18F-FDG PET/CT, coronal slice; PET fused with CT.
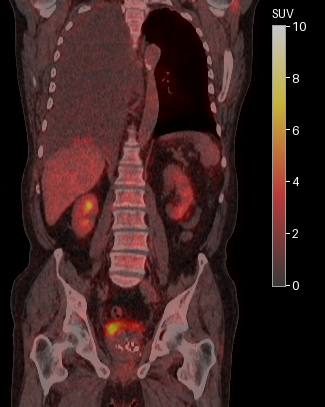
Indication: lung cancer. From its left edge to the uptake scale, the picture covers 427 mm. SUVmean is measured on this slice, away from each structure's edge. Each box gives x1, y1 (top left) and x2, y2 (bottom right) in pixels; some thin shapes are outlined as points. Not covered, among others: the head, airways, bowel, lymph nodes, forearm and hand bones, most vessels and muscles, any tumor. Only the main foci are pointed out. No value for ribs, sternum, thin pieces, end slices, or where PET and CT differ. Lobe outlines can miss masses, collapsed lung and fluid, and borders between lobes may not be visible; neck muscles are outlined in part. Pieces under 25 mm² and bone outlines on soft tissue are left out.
The plane lies in the back part of the trunk.
| Structure | Location | Uptake |
|---|---|---|
| left kidney | x1=163 y1=163 x2=191 y2=218 | SUVmean 2.4 |
| right kidney | x1=71 y1=193 x2=97 y2=237 | SUVmean 3.0 |
| liver | x1=41 y1=144 x2=104 y2=224 | SUVmean 2.3 |
| left lower lobe | x1=153 y1=64 x2=217 y2=136 | SUVmean 0.4 |
| left upper lobe | x1=142 y1=9 x2=206 y2=68 | SUVmean 0.5 |
| pancreas | x1=173 y1=152 x2=185 y2=164 | - |
| spleen | outline 180,131 195,131 196,133 207,135 210,142 218,148 219,158 217,162 209,166 202,164 200,152 194,147 194,143 185,136 184,138 183,136 180,138 175,136 174,138 161,140 163,135 179,133 | SUVmean 1.5 |
| aorta | x1=138 y1=45 x2=160 y2=145 | SUVmean 1.5 |
| left iliac vein | x1=139 y1=279 x2=156 y2=301 | SUVmean 1.4 |
| left gluteus medius | x1=197 y1=264 x2=220 y2=333 | SUVmean 0.7 |
| right gluteus medius | x1=27 y1=257 x2=54 y2=337 | SUVmean 0.7 |
| left gluteus minimus | x1=187 y1=291 x2=200 y2=335 | SUVmean 0.8 |
| right gluteus minimus | outline 58,287 61,287 66,300 63,322 57,331 43,335 43,332 53,323 56,314 | SUVmean 0.8 |
| left psoas | x1=145 y1=188 x2=166 y2=278 | SUVmean 1.0 |
| left iliopsoas | x1=167 y1=274 x2=195 y2=297 | SUVmean 0.8 |
| right psoas | x1=89 y1=189 x2=111 y2=260 | SUVmean 1.0 |
| right iliopsoas | x1=63 y1=264 x2=87 y2=292 | SUVmean 0.8 |
| left ilium, acetabulum and ischium | outline 198,253 204,255 206,262 188,300 185,311 187,327 180,333 173,333 165,338 165,342 169,347 168,352 157,355 150,361 143,378 139,378 137,369 149,361 153,339 168,302 190,287 196,280 | SUVmean 1.3 |
| right ilium, acetabulum and ischium | outline 57,248 61,249 60,271 62,277 85,300 86,322 93,339 97,359 109,371 106,378 98,376 93,364 77,352 75,339 69,333 67,335 63,327 65,315 67,314 65,312 67,310 67,294 56,275 53,251 | SUVmean 1.1 |
| sacrum | x1=111 y1=274 x2=138 y2=286 | SUVmean 1.9 |
| left femur | x1=162 y1=328 x2=215 y2=398 | SUVmean 0.7 |
| right femur | x1=30 y1=330 x2=80 y2=395 | SUVmean 0.6 |
| left humerus | x1=207 y1=0 x2=232 y2=8 | SUVmean 0.5 |
| right humerus | x1=30 y1=0 x2=55 y2=8 | SUVmean 0.8 |
| left scapula | x1=218 y1=51 x2=231 y2=102 and x1=209 y1=8 x2=223 y2=16 | SUVmean 1.0 |
| right scapula | x1=39 y1=4 x2=55 y2=18 | SUVmean 0.8 |
| vertebrae (parts of 11 levels) | x1=124 y1=0 x2=146 y2=8 and x1=125 y1=9 x2=143 y2=22 and x1=128 y1=23 x2=141 y2=35 and x1=133 y1=36 x2=137 y2=42 and x1=125 y1=139 x2=136 y2=145 and x1=120 y1=148 x2=141 y2=164 and x1=114 y1=167 x2=144 y2=185 and x1=112 y1=189 x2=144 y2=205 and x1=112 y1=210 x2=146 y2=228 and x1=112 y1=231 x2=147 y2=250 and x1=109 y1=253 x2=144 y2=273 | SUVmean 2.0 |
| right ribs | x1=78 y1=6 x2=89 y2=12 and x1=65 y1=23 x2=71 y2=29 and x1=57 y1=38 x2=62 y2=44 and x1=54 y1=51 x2=58 y2=61 and x1=51 y1=69 x2=54 y2=76 and x1=49 y1=83 x2=54 y2=91 and x1=47 y1=98 x2=52 y2=108 and x1=42 y1=120 x2=45 y2=130 and x1=38 y1=146 x2=41 y2=157 and x1=34 y1=184 x2=38 y2=192 | - |
| left ribs | x1=153 y1=0 x2=171 y2=5 and x1=180 y1=13 x2=191 y2=20 and x1=196 y1=28 x2=201 y2=37 and x1=203 y1=43 x2=207 y2=50 and x1=207 y1=56 x2=210 y2=65 and x1=208 y1=69 x2=212 y2=78 and x1=208 y1=84 x2=212 y2=93 and x1=210 y1=103 x2=215 y2=112 and x1=216 y1=124 x2=220 y2=136 and x1=222 y1=158 x2=224 y2=166 and x1=219 y1=193 x2=223 y2=202 | - |
Increased uptake in or close to the right kidney lies at x1=82 y1=219 x2=86 y2=224 and x1=83 y1=201 x2=92 y2=213; highest among them: peak SUV 6.8 in this picture.
Further areas of uptake in the abdomen or pelvis: x1=106 y1=321 x2=126 y2=335 and x1=131 y1=324 x2=136 y2=327; brightest of these: peak SUV 7.7 in this picture.